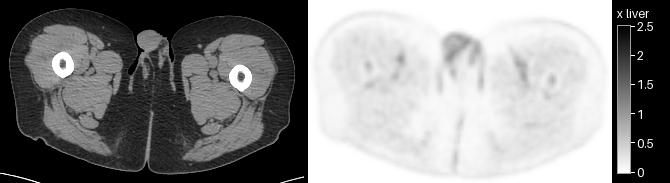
18F-FDG PET/CT, axial view; CT on the left, PET in inverted gray scale on the right.
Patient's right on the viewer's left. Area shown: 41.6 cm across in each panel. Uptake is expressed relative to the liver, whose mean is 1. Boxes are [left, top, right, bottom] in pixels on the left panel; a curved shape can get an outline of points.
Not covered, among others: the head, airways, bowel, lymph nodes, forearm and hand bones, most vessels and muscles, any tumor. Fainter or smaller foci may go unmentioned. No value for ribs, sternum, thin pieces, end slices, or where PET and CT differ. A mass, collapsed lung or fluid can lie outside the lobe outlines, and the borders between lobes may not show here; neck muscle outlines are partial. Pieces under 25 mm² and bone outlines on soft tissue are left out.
Upper thighs.
[{"structure": "left gluteus maximus", "location": "[193, 106, 260, 158]", "uptake": "mean uptake 0.3 times the liver's"}, {"structure": "right gluteus maximus", "location": "outline 54,103 80,128 96,135 104,147 102,150 89,149 53,130 46,116 49,107", "uptake": "mean uptake 0.3 times the liver's"}, {"structure": "left femur", "location": "[229, 64, 251, 91]", "uptake": "mean uptake 0.3 times the liver's"}, {"structure": "right femur", "location": "[52, 51, 73, 77]", "uptake": "mean uptake 0.3 times the liver's"}]